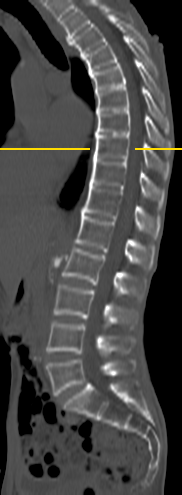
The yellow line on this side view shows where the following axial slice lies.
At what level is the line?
The line crosses the T10 vertebral body.
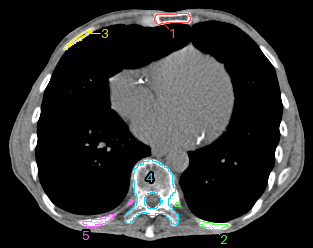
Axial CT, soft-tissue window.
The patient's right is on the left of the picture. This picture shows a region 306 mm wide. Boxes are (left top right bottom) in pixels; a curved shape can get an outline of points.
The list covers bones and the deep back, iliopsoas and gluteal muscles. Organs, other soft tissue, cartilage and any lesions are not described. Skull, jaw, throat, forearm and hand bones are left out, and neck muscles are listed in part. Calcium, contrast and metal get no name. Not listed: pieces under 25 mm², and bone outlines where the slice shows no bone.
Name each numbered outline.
1: sternum
2: left 10th rib
3: right 4th rib
4: T10 vertebra
5: right 10th rib
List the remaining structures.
Part of T9: (146 225 153 237)
Left 4th rib: (260 47 276 67)
Left 5th rib: (282 94 287 107)
Left 6th rib: (280 122 285 135)
Left 7th rib: (276 147 281 161)
Left 8th rib: (268 173 273 190)
Left 9th rib: (243 199 261 218)
Right 5th rib: (40 76 50 90)
Right 6th rib: (32 108 39 123)
Right 7th rib: (31 134 36 150)
Right 8th rib: (32 162 36 180)
Right 9th rib: (43 194 58 215)
Left scapula: (278 169 287 183)
Left deep back muscles: (156 219 195 235)
Right deep back muscles: (116 218 147 233)